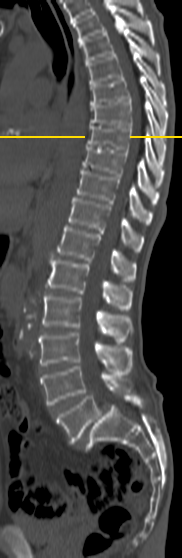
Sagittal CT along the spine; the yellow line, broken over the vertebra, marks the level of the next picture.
Level: T8.
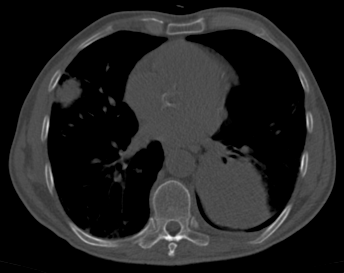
Axial CT, bone window.
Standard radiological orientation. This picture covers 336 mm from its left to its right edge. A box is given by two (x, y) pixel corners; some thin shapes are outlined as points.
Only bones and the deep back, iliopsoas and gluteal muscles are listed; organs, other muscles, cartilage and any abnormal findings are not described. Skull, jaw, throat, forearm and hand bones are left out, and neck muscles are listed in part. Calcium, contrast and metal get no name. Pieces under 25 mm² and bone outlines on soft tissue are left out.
| Structure | Location |
|---|---|
| part of T7 | (169, 243)-(175, 254) |
| T8 vertebra | (139, 180)-(208, 248) |
| sternum | (165, 18)-(204, 34) |
| left deep back muscles | (178, 243)-(220, 259) |
| right deep back muscles | (135, 243)-(166, 259) |
| right ribs | (78, 32)-(105, 48) and (49, 70)-(60, 91) and (41, 117)-(48, 142) and (46, 164)-(52, 194) and outline (152, 218) (155, 227) (149, 234) (138, 242) (117, 246) (84, 242) (70, 225) (74, 224) (84, 234) (99, 240) (124, 242) (121, 240) (140, 233) |
| left ribs | (257, 31)-(275, 45) and (298, 70)-(308, 92) and (306, 112)-(312, 131) and (301, 153)-(306, 177) and (250, 206)-(289, 243) and (191, 218)-(198, 229) |